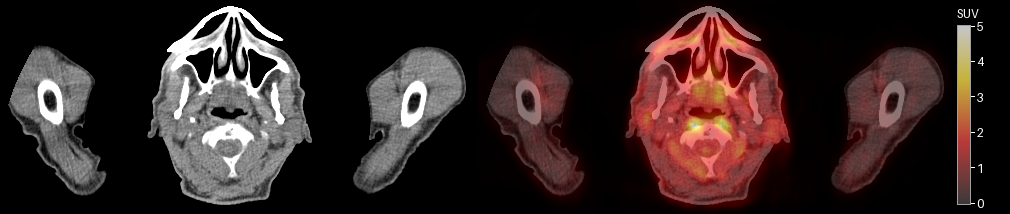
FDG PET/CT, axial view; left: CT; right: fused PET/CT.
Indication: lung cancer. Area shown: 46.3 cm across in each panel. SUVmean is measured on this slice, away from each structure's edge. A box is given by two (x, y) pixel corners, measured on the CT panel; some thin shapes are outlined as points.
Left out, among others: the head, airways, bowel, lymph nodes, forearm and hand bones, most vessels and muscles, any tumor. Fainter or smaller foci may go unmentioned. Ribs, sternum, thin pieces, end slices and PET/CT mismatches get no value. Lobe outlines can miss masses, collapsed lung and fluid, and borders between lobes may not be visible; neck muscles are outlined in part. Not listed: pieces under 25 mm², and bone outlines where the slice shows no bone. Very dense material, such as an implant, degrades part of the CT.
Level of the upper cervical spine.
[{"structure": "left humerus", "location": "(401, 79)-(426, 126)", "uptake": "mean SUV 0.4"}, {"structure": "right humerus", "location": "(38, 79)-(62, 123)", "uptake": "mean SUV 0.4"}, {"structure": "cervical vertebrae (parts of two levels)", "location": "(210, 125)-(249, 145) and (202, 131)-(210, 142) and (262, 131)-(267, 138) and (225, 156)-(238, 176)"}]
There is a focus of increased uptake at the level of the upper neck, right of the midline, next to the spine (SUV up to 4.9 here), at (210, 119)-(222, 130). Focal uptake at the level of the upper neck, left of the midline, next to the spine, at (238, 118)-(250, 130): SUV up to 4.3 here. Uptake next to a vertebra can come from degenerative change or muscle, though infection, inflammation or a tumor can look alike.